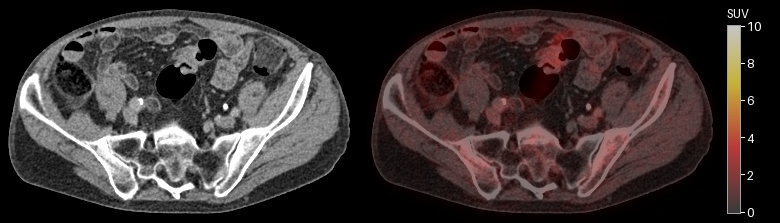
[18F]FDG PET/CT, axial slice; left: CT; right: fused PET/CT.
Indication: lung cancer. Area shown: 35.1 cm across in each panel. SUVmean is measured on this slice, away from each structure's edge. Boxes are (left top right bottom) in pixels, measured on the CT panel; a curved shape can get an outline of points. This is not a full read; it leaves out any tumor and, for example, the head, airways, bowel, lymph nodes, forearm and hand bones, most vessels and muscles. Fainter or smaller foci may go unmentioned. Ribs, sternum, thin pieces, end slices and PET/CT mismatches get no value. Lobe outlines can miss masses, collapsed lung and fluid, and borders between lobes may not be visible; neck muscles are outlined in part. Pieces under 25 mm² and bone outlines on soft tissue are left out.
Pelvis.
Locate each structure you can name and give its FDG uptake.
Anatomy and uptake:
- Left iliac artery: (230 108 239 116)
- Right iliac artery: (130 97 142 110)
- Left iliac vein: (220 114 236 127)
- Right iliac vein: (123 106 136 122)
- Left deep back muscles: (186 191 208 201)
- Right deep back muscles: (140 183 168 201); SUVmean about 0.7
- Left gluteus maximus: outline 306,149 313,149 313,155 302,164 266,179 245,195 229,198 258,169 282,162; SUVmean about 0.7
- Right gluteus maximus: outline 73,166 85,169 91,172 93,176 103,180 108,186 108,192 103,192 96,185 81,178 73,170
- Left gluteus medius: outline 326,85 330,86 336,99 333,130 319,141 292,148 252,167 264,149 293,131 317,110; SUVmean about 0.8
- Right gluteus medius: outline 26,114 70,145 89,152 105,173 92,173 83,165 41,145 24,125; SUVmean about 0.7
- Left gluteus minimus: outline 315,72 325,79 316,107 297,127 275,136 303,107; SUVmean about 0.6
- Left iliopsoas: (238 62 303 127); SUVmean about 0.7
- Right psoas: (97 77 125 115); SUVmean about 0.7
- Right iliacus: outline 47,99 66,119 82,114 106,130 94,138 70,130 53,118; SUVmean about 0.8
- Left ilium: outline 307,63 311,63 310,81 296,116 265,140 231,190 222,196 215,195 215,188 226,179 227,165 240,141 238,134 249,128 268,125 283,110; SUVmean about 1.3
- Right ilium: outline 33,72 39,72 43,104 58,125 80,139 92,142 106,137 108,150 131,169 137,185 131,198 124,199 115,192 109,174 91,150 21,107 21,89; SUVmean about 1.0
- Sacrum: (106 125 237 198); SUVmean about 0.8